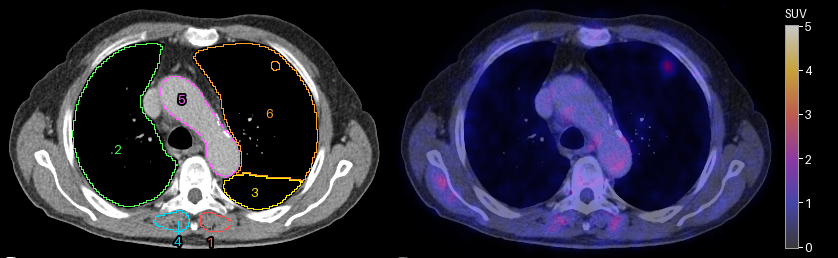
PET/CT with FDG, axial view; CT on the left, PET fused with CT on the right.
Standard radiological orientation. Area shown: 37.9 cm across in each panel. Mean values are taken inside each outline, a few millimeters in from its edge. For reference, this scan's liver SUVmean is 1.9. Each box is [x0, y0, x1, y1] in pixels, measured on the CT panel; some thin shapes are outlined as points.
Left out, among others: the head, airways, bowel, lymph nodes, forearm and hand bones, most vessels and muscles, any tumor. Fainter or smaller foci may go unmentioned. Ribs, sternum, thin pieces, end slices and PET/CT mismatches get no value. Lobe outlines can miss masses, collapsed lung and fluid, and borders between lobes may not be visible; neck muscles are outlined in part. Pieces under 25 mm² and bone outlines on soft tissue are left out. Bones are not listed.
Thoracic level.
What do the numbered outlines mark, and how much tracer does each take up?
1: left deep back muscles, SUVmean about 1.2
2: right upper lobe, SUVmean about 0.4, well below the liver
3: left lower lobe, SUVmean about 0.3, well below the liver
4: right deep back muscles, SUVmean about 1.2
5: aorta, SUVmean about 1.1, below the liver
6: left upper lobe, SUVmean about 0.3, well below the liver